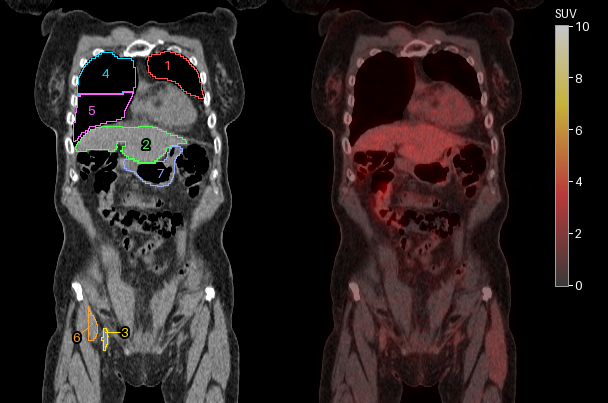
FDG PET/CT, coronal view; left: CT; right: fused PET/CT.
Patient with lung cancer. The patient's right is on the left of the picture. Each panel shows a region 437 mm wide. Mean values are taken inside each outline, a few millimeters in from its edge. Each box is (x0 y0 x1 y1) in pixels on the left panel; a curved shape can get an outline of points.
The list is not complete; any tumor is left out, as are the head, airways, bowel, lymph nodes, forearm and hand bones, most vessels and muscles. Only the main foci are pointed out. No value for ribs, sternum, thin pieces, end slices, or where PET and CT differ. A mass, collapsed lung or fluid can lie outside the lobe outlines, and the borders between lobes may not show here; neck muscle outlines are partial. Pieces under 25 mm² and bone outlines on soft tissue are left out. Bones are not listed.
The plane lies in the front part of the trunk.
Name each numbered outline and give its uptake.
1: left upper lobe, SUVmean about 0.4
2: liver, SUVmean about 2.5
3: right external iliac or femoral artery
4: right upper lobe, SUVmean about 0.4
5: right middle lobe, SUVmean about 0.5
6: right iliopsoas
7: stomach, SUVmean about 1.1
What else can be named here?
Right atrium: (129 92 143 113); SUVmean about 1.8
Right ventricle: (143 84 196 126); SUVmean about 1.8
Left external iliac or femoral artery: (179 330 183 342)
Left iliopsoas: (192 309 197 336)